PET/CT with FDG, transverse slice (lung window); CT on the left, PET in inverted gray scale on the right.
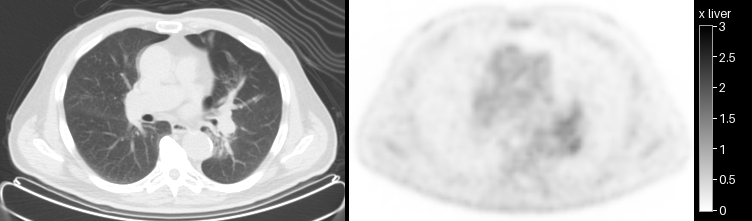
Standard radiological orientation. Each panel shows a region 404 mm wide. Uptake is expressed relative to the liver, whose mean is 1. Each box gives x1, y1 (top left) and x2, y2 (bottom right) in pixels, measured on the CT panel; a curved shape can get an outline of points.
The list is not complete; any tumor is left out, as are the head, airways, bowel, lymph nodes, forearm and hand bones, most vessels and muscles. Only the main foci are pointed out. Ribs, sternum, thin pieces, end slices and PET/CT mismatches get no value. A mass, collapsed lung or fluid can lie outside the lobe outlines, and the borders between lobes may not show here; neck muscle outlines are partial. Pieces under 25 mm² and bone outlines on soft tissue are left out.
Thoracic level.
[{"structure": "left lower lobe", "location": "x1=201 y1=108 x2=281 y2=183", "uptake": "mean uptake 0.2 times the liver's"}, {"structure": "right lower lobe", "location": "x1=66 y1=111 x2=171 y2=184", "uptake": "mean uptake 0.3 times the liver's"}, {"structure": "right middle lobe", "location": "x1=86 y1=100 x2=125 y2=116"}, {"structure": "left upper lobe", "location": "x1=186 y1=29 x2=281 y2=122", "uptake": "mean uptake 0.2 times the liver's"}, {"structure": "right upper lobe", "location": "x1=63 y1=27 x2=168 y2=111", "uptake": "mean uptake 0.2 times the liver's"}, {"structure": "aorta", "location": "x1=184 y1=131 x2=210 y2=159 and x1=140 y1=47 x2=168 y2=76", "uptake": "mean uptake 0.7 times the liver's"}, {"structure": "pulmonary artery", "location": "x1=131 y1=58 x2=194 y2=115", "uptake": "mean uptake 0.7 times the liver's"}, {"structure": "left deep back muscles", "location": "x1=178 y1=187 x2=208 y2=201"}, {"structure": "right deep back muscles", "location": "x1=141 y1=186 x2=170 y2=202", "uptake": "mean uptake 0.4 times the liver's"}, {"structure": "left scapula", "location": "x1=282 y1=135 x2=312 y2=160"}, {"structure": "right scapula", "location": "outline 36,139 42,140 61,158 61,160 43,153 35,145 34,140"}, {"structure": "sternum", "location": "x1=156 y1=21 x2=181 y2=32"}, {"structure": "vertebrae (parts of two levels)", "location": "x1=147 y1=143 x2=200 y2=191 and x1=169 y1=185 x2=177 y2=195"}, {"structure": "right ribs", "location": "x1=76 y1=37 x2=100 y2=56 and x1=55 y1=77 x2=65 y2=99 and x1=60 y1=122 x2=73 y2=152 and outline 158,162 161,166 160,172 145,187 136,190 108,190 91,179 95,177 114,185 133,184 149,175"}, {"structure": "left ribs", "location": "x1=240 y1=37 x2=264 y2=53 and x1=280 y1=76 x2=288 y2=102 and x1=271 y1=125 x2=286 y2=154 and outline 189,164 206,179 220,185 237,184 257,173 261,175 244,189 221,191 200,183 188,171"}]